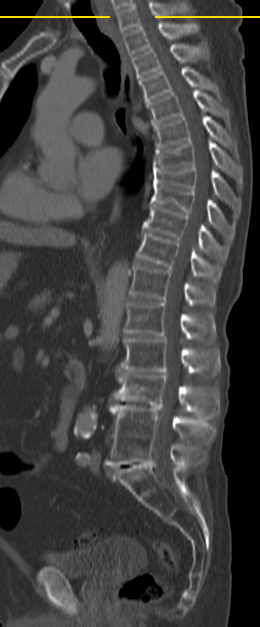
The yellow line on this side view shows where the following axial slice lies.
The line runs through the body of T1.
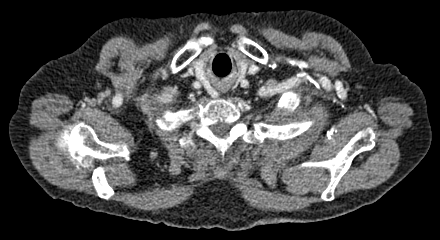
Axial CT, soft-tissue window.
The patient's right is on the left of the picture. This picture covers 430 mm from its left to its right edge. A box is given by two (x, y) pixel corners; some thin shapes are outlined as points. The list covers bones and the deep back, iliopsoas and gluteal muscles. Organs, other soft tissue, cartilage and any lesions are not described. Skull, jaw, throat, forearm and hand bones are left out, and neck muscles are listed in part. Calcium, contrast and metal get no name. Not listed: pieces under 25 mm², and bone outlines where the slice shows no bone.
[{"structure": "T1 vertebra", "location": "(196, 100)-(243, 156)"}, {"structure": "part of T2", "location": "(244, 130)-(261, 143) and (181, 136)-(192, 145) and (231, 124)-(246, 131)"}, {"structure": "left 1st rib", "location": "(278, 92)-(294, 109)"}, {"structure": "left 2nd rib", "location": "(253, 123)-(310, 139)"}, {"structure": "right 1st rib", "location": "(158, 111)-(191, 129)"}, {"structure": "left clavicle", "location": "(239, 37)-(267, 62)"}, {"structure": "right clavicle", "location": "(171, 38)-(210, 71)"}, {"structure": "right humerus", "location": "(62, 131)-(77, 158)"}, {"structure": "left scapula", "location": "outline (367, 129) (374, 135) (373, 147) (354, 156) (335, 185) (333, 198) (323, 199) (322, 193) (330, 180) (329, 171) (305, 165) (331, 159) (356, 134)"}, {"structure": "right scapula", "location": "outline (80, 123) (88, 126) (100, 141) (125, 146) (128, 152) (127, 158) (113, 157) (104, 164) (105, 177) (113, 191) (108, 198) (98, 194) (93, 182) (98, 162) (89, 157) (78, 158) (70, 138) (71, 128)"}, {"structure": "left deep back muscles", "location": "(230, 143)-(258, 176)"}, {"structure": "right deep back muscles", "location": "(187, 143)-(215, 172)"}]